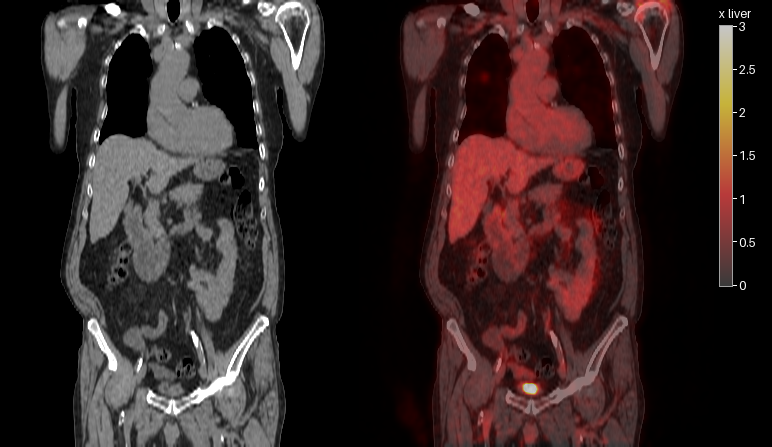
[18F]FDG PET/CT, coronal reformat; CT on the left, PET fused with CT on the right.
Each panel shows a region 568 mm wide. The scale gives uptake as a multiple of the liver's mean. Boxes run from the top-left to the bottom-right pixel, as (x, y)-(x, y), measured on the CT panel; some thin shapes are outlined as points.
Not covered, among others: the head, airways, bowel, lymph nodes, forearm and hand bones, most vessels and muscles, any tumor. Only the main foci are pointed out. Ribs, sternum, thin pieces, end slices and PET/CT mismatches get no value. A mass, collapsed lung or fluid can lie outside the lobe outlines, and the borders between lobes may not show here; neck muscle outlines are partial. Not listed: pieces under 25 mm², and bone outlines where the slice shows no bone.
The plane lies in the middle of the trunk.
Urinary bladder, (159, 381)-(183, 396), peak above 3 times the liver's mean, the top of the scale. The liver is at (90, 134)-(197, 243), mean uptake on this slice 1.0 times the whole liver's mean. The left lower lobe is at (241, 113)-(256, 146). Right lower lobe at outline (128, 122) (134, 122) (140, 128) (144, 128) (144, 133) (122, 133) (121, 130) (117, 130) (116, 133) (108, 133) (107, 137) (104, 137) (100, 143) (100, 134) (103, 134) (104, 131) (113, 128) (114, 125) (127, 125). The right middle lobe is at (101, 97)-(146, 133), mean uptake 0.2 times the liver's. Left upper lobe (196, 28)-(252, 143) and (252, 125)-(255, 133): mean uptake 0.2 times the liver's. Right upper lobe, (107, 34)-(150, 99), mean uptake 0.2 times the liver's. Pancreas, (170, 184)-(203, 205) and (145, 206)-(163, 237), mean uptake 0.6 times the liver's. Stomach (194, 156)-(225, 180): mean uptake 0.8 times the liver's. The left thyroid lobe is at (179, 0)-(189, 21). Right thyroid lobe at (155, 0)-(167, 21). Myocardium, outline (191, 106) (216, 106) (217, 109) (221, 109) (221, 112) (227, 116) (233, 125) (233, 143) (228, 149) (225, 149) (224, 152) (215, 152) (214, 155) (193, 152) (187, 143) (185, 131) (181, 125) (190, 128) (197, 143) (204, 147) (205, 150) (217, 150) (223, 144) (227, 144) (228, 128) (220, 116) (215, 115) (214, 112) (198, 112) (197, 115) (192, 115) (189, 112), mean uptake 0.6 times the liver's. Right atrium, (144, 103)-(177, 149), mean uptake 0.8 times the liver's. The left ventricle is at (181, 113)-(227, 149), mean uptake 0.8 times the liver's. Right ventricle (175, 125)-(192, 152): mean uptake 0.7 times the liver's. Aorta, (151, 50)-(190, 121), mean uptake 0.8 times the liver's. Left iliac artery: outline (192, 331) (194, 334) (196, 334) (198, 343) (202, 347) (204, 365) (201, 365) (198, 350) (196, 349) (194, 341) (192, 340) and (184, 313)-(186, 318). Right external iliac artery: (135, 359)-(141, 368). Left external iliac vein at (199, 366)-(206, 377). The right external iliac or femoral vein is at (135, 366)-(145, 383). Portal and splenic vein: (147, 197)-(158, 215) and (133, 175)-(140, 183) and (178, 203)-(183, 205). Pulmonary artery (178, 78)-(197, 99): mean uptake 0.8 times the liver's. Left gluteus medius (256, 331)-(271, 380): mean uptake 0.3 times the liver's. The left gluteus minimus is at (245, 341)-(257, 383), mean uptake 0.2 times the liver's. Right gluteus minimus: (92, 341)-(100, 362). Left iliopsoas, outline (248, 328) (250, 330) (247, 337) (234, 350) (222, 374) (219, 374) (218, 377) (209, 377) (208, 356) (203, 331) (208, 334) (215, 352) (224, 353) (236, 341) (240, 340) (242, 334) and (218, 397)-(245, 421), mean uptake 0.2 times the liver's. Right iliopsoas (105, 341)-(132, 408): mean uptake 0.3 times the liver's. Left ilium, acetabulum and pubic bone outline (261, 316) (267, 319) (268, 324) (250, 341) (245, 355) (241, 359) (236, 377) (227, 377) (221, 384) (220, 390) (210, 393) (209, 396) (204, 396) (199, 402) (190, 402) (189, 405) (181, 409) (181, 412) (175, 415) (173, 400) (184, 400) (185, 397) (191, 397) (193, 391) (197, 391) (198, 388) (203, 391) (204, 388) (209, 388) (210, 384) (216, 381) (217, 378) (226, 377) (228, 366) (234, 353) (239, 349) (240, 344) (246, 340) (257, 319) (260, 319): mean uptake 0.3 times the liver's. The right ilium is at outline (91, 319) (95, 319) (97, 322) (104, 343) (109, 352) (113, 353) (116, 363) (115, 368) (109, 368) (108, 356) (99, 346) (97, 338) (94, 337) (92, 331) (89, 330) (88, 322), mean uptake 0.3 times the liver's. Right pubic bone, (147, 391)-(170, 412), mean uptake 0.4 times the liver's. Left clavicle at (186, 22)-(192, 30) and (244, 0)-(249, 2). Right clavicle: (107, 3)-(119, 15) and (158, 25)-(163, 33). Left humerus, (275, 3)-(309, 68), mean uptake 0.4 times the liver's. Right humerus: (60, 22)-(63, 24). Left scapula, (258, 0)-(298, 15), mean uptake 0.3 times the liver's. Right scapula at (79, 19)-(85, 27). The right ribs are at (133, 25)-(144, 37) and (115, 41)-(120, 49) and (106, 56)-(110, 65) and (102, 75)-(106, 87) and (102, 106)-(106, 118) and (94, 131)-(99, 140) and (90, 156)-(93, 168) and (88, 184)-(91, 196). The left ribs are at (208, 22)-(221, 27) and (233, 34)-(239, 43) and (241, 53)-(247, 62) and (247, 72)-(254, 83) and (253, 103)-(257, 112) and (256, 125)-(261, 133) and (259, 144)-(264, 158) and (259, 178)-(263, 190) and (261, 209)-(265, 218).